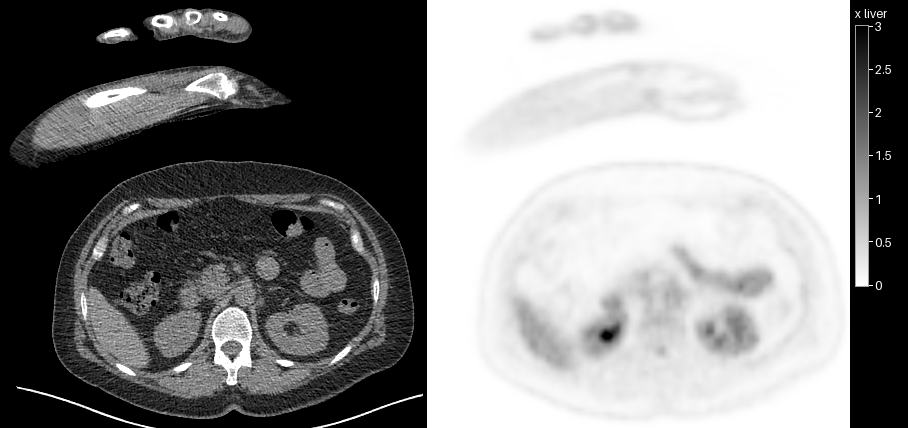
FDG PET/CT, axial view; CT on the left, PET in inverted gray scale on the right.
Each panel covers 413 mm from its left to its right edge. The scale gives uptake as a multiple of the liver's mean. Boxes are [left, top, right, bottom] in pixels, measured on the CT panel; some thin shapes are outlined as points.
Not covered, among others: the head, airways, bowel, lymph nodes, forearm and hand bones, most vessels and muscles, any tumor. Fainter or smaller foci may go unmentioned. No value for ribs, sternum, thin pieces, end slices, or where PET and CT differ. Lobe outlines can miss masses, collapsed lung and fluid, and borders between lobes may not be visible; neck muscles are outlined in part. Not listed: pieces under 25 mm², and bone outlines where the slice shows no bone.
Abdominal level.
On this slice:
- Left adrenal gland: [268, 287, 278, 291]
- Left kidney: [265, 304, 327, 355]; mean uptake 1.1 times the liver's
- Right kidney: [154, 312, 201, 357]; mean uptake 1.6 times the liver's
- Liver: [87, 287, 150, 369]; mean uptake on this slice 0.9 times the whole liver's mean
- Pancreas: [196, 266, 226, 294]; mean uptake 0.6 times the liver's
- Aorta: [234, 284, 255, 306]; mean uptake 0.9 times the liver's
- Inferior vena cava: [207, 287, 224, 298]
- Left deep back muscles: [239, 359, 300, 392]; mean uptake 0.2 times the liver's
- Right deep back muscles: [164, 364, 225, 395]; mean uptake 0.3 times the liver's
- Vertebrae (parts of two levels): [212, 308, 251, 366] and [218, 356, 245, 384]; mean uptake 0.6 times the liver's
- Right ribs: [93, 248, 101, 258] and [81, 294, 86, 318] and [175, 363, 190, 370] and [118, 364, 134, 375]
- Left ribs: [373, 280, 378, 301] and [332, 347, 349, 363] and [276, 361, 292, 366]
On PET there is increased uptake at [173, 326, 191, 341], in or next to the right kidney (peak above 3 times the liver's mean, the top of the scale).